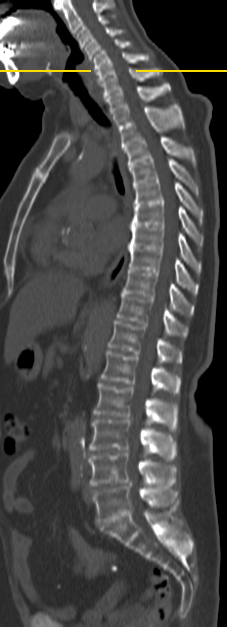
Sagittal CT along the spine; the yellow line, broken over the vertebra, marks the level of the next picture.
The slice is at C6.
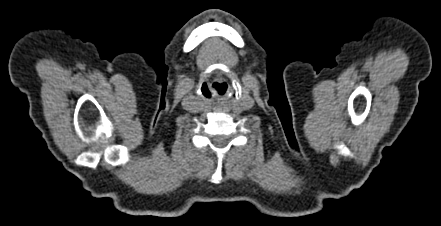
Axial CT, soft-tissue window.
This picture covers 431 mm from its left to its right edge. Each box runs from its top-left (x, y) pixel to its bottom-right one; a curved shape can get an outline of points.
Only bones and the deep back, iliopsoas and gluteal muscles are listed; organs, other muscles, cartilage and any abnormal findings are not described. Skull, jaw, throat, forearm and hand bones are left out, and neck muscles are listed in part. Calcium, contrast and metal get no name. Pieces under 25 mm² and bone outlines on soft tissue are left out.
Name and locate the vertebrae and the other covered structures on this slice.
The C6 vertebra is at (194, 113) to (243, 133) and (241, 126) to (248, 132). The part of C7 is at outline (195, 136) (205, 137) (218, 149) (225, 148) (237, 137) (245, 137) (245, 142) (234, 142) (223, 153) (220, 159) (219, 181) (212, 181) (218, 168) (217, 151) (210, 144) (195, 144). The right clavicle is at (105, 145) to (129, 164). The left humerus is at (348, 85) to (370, 126). Right humerus at (74, 93) to (112, 146). Left scapula at (338, 146) to (351, 156). Right scapula: (77, 141) to (106, 167). Left paraspinal muscles (part) at (226, 149) to (250, 175). Right paraspinal muscles (part) at (181, 148) to (213, 173).